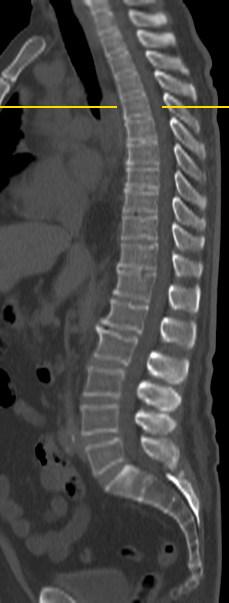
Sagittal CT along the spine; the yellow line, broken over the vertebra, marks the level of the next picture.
The line runs through the body of T5.
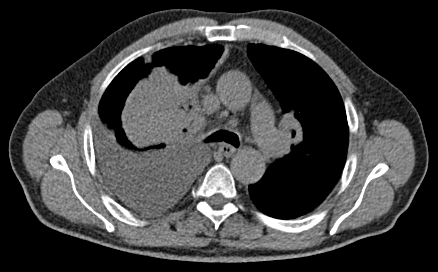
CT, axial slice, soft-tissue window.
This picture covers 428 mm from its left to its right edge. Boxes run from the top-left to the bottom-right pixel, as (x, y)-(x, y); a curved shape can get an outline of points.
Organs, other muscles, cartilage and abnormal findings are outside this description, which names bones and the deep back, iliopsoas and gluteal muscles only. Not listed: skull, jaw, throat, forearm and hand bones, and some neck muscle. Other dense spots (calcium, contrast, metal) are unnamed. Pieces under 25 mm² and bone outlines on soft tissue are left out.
T5 vertebra: (200, 165)-(235, 196) and (196, 203)-(237, 227). The left 3rd rib is at (281, 37)-(316, 61). Left 4th rib: (346, 102)-(357, 131). Left 5th rib at (338, 157)-(354, 193). Left 6th rib: (256, 213)-(322, 232). Right 3rd rib at (101, 48)-(148, 90). The right 4th rib is at (84, 129)-(94, 175). Right 5th rib: outline (103, 197) (108, 197) (117, 203) (135, 220) (145, 222) (142, 225) (135, 225) (116, 218) (107, 208). The sternum is at (205, 25)-(237, 40). The left scapula is at outline (378, 164) (386, 165) (386, 171) (368, 182) (357, 207) (331, 233) (335, 222) (354, 206) (369, 174). Right scapula at outline (56, 155) (64, 159) (73, 177) (77, 193) (112, 225) (112, 230) (108, 230) (105, 223) (78, 198) (69, 175) (51, 164) (51, 158). Left deep back muscles: (223, 216)-(259, 241). The right deep back muscles are at (175, 213)-(211, 238).